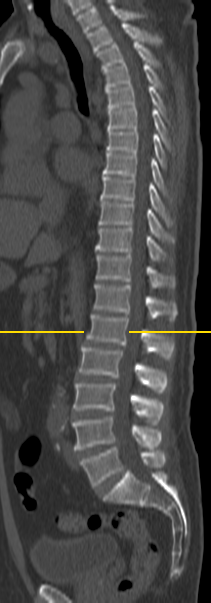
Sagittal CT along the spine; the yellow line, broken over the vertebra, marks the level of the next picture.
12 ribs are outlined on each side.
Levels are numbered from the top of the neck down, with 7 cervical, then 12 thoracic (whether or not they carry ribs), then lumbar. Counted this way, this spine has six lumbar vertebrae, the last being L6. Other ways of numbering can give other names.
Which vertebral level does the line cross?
The line runs through the body of L2.
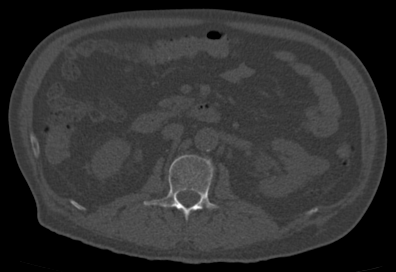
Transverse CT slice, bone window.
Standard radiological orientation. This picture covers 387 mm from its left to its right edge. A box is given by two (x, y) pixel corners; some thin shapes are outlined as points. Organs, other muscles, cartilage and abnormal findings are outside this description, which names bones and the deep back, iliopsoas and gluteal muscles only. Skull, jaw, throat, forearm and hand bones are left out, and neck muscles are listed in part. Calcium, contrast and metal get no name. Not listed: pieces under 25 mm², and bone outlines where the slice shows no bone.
L2 vertebra: (145, 154)-(216, 219). Right 11th rib: (31, 134)-(37, 155). Right 12th rib at (69, 199)-(84, 209). The left deep back muscles are at (191, 208)-(273, 247). Right deep back muscles: (92, 207)-(182, 246). Left psoas at (215, 167)-(231, 196). Right psoas: (146, 162)-(162, 192).